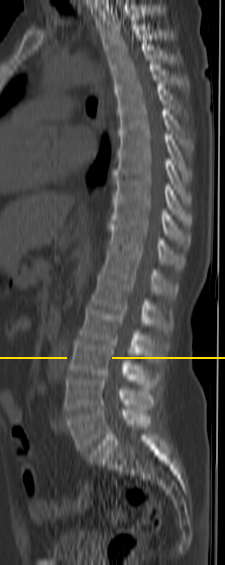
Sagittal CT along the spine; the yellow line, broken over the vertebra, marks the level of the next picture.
The line runs through the body of L3.
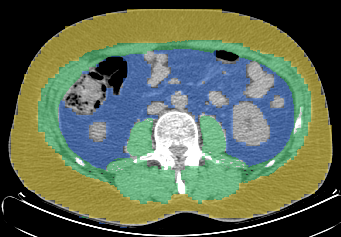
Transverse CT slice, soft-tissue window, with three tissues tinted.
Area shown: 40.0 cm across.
Tissue areas on this L3 slice:
Yellow: subcutaneous fat, 304 cm²
Green: skeletal muscle, 179 cm²
Blue: visceral fat, 166 cm²